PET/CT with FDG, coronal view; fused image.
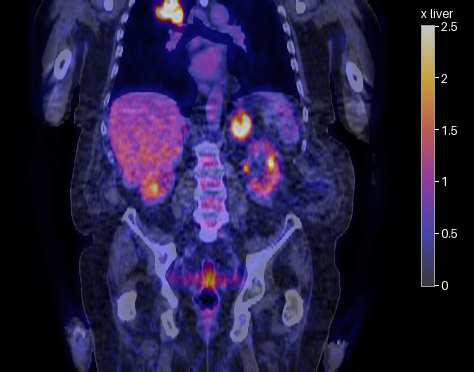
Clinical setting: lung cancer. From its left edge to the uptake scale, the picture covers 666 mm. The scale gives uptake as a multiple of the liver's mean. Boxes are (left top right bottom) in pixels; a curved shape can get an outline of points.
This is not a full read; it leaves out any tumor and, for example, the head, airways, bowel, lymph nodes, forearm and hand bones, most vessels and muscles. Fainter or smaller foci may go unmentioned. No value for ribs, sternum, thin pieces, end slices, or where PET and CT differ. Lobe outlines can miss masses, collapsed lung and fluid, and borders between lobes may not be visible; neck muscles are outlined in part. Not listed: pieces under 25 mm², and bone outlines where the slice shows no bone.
The plane lies in the middle of the trunk.
On this slice:
- Right adrenal: (184 128 188 140)
- Left kidney: (247 141 280 202); about 1.0 x liver
- Right kidney: (139 175 174 205); about 1.2 x liver
- Liver: (108 94 184 190); mean uptake on this slice 1.1 times the whole liver's mean
- Lower lobe of the left lung: (229 38 298 99); about 0.2 x liver
- Lower lobe of the right lung: (109 50 195 115); about 0.3 x liver
- Middle lobe of the right lung: (119 41 170 71); about 0.2 x liver
- Upper lobe of the left lung: (220 0 282 37) and (229 47 236 49); about 0.2 x liver
- Upper lobe of the right lung: (125 0 172 46) and (181 0 194 21); about 0.2 x liver
- Spleen: (258 91 298 146); about 0.7 x liver
- Left atrium: (190 50 219 77); about 0.8 x liver
- Aorta: (206 84 222 130) and (211 6 229 24); about 0.7 x liver
- Left iliac vein: (218 231 229 240)
- Pulmonary artery: (222 25 244 43)
- Left gluteus maximus: (265 344 277 365)
- Right gluteus maximus: (136 344 153 368); about 0.2 x liver
- Left gluteus medius: (284 231 310 290); about 0.2 x liver
- Right gluteus medius: (108 222 138 293); about 0.3 x liver
- Left gluteus minimus: (266 250 284 287)
- Right gluteus minimus: (135 241 153 274)
- Left psoas muscle: (226 166 246 227); about 0.3 x liver
- Left iliacus muscle: (246 222 283 252); about 0.3 x liver
- Right psoas muscle: (171 172 192 221); about 0.3 x liver
- Right iliacus muscle: (140 222 169 243); about 0.3 x liver
- Left pelvic bone: outline 286,216 296,216 301,222 301,227 296,227 295,230 292,230 289,237 266,259 263,272 264,293 257,302 252,302 248,306 249,315 245,337 234,343 230,334 235,321 234,309 237,297 242,293 248,277 247,256 250,253 260,253 261,250 266,250 267,247 271,247 272,244 276,244 277,241 281,240; about 0.3 x liver
- Right iliac bone and ischium: outline 126,209 134,209 137,227 149,241 154,241 155,244 160,244 161,247 172,244 173,258 165,269 164,277 177,300 172,309 172,321 174,327 177,328 175,337 170,337 170,334 166,333 162,324 162,313 167,312 167,309 170,308 170,303 167,297 162,296 161,293 161,278 155,271 154,250 150,249 141,237 138,237 136,231 132,230 127,221 124,221 123,216; about 0.4 x liver
- Left femur: (283 291 302 324); about 0.1 x liver
- Right femur: (118 291 135 321)
- Left humerus: (347 63 361 90); about 0.3 x liver
- Right humerus: (53 50 70 77); about 0.3 x liver
- Left scapula: (296 0 304 12)
- Right scapula: (104 0 113 8)
- Vertebrae (parts of six levels): (200 0 207 5) and (196 141 214 149) and (195 150 222 171) and (195 172 225 193) and (194 194 226 215) and (198 216 224 240); about 0.9 x liver
- Right ribs: (129 0 134 5) and (121 16 127 21) and (117 31 122 40) and (116 47 121 55) and (111 66 117 77) and (104 94 108 105) and (101 125 105 133) and (108 153 112 158)
- Left ribs: (278 6 285 18) and (284 25 289 33) and (288 41 294 52) and (291 59 297 71) and (297 81 302 96) and (303 109 307 121) and (302 141 305 149)
Increased uptake in or close to the left kidney lies at (244 166 247 171) and (268 156 272 168); highest among them: peak above the display maximum of 2.5 x liver. Increased uptake in or close to the right kidney lies at (151 184 157 190); peak above the display maximum of 2.5 x liver.
There is a focus of increased uptake in the right lung field, in or next to the upper lobe of the right lung (peak above the display maximum of 2.5 x liver), at (155 0 184 24).
Further areas of uptake in the abdomen or pelvis: (232 116 250 137); peak above the display maximum of 2.5 x liver.